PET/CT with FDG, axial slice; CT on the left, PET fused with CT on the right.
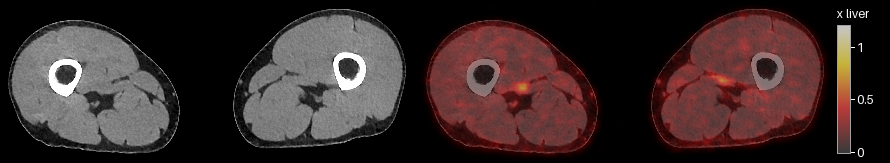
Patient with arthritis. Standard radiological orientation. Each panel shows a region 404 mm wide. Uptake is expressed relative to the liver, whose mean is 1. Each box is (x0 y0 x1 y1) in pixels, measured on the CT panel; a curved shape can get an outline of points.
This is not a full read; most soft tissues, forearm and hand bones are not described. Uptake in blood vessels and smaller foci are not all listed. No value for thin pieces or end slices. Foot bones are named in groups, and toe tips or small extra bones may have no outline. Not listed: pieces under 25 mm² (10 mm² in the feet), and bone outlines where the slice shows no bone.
Thigh level.
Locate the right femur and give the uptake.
At (48 58 81 95); about 0.1 x liver.
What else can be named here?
Left femur: (333 50 366 89); about 0.1 x liver